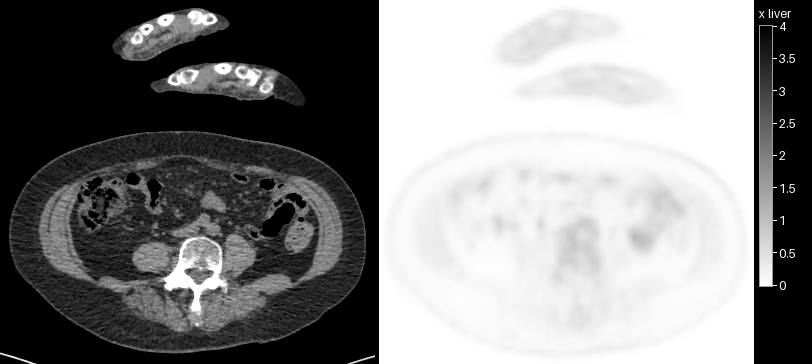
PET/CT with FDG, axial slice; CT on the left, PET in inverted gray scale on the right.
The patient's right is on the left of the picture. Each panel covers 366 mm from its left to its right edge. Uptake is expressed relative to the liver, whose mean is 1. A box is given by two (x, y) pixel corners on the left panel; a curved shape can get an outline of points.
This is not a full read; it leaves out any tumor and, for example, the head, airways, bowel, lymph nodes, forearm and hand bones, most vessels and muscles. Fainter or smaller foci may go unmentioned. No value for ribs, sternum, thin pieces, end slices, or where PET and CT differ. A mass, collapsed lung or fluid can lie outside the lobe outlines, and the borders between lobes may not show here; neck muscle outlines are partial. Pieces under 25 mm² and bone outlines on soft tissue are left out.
Abdomen.
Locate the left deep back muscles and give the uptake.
At (204, 288)-(259, 329); mean uptake 0.3 times the liver's.
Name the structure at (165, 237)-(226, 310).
Vertebra, mean uptake 0.7 times the liver's.
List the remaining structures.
Right psoas: (134, 242)-(170, 270); mean uptake 0.2 times the liver's
Inferior vena cava: (175, 224)-(196, 235)
Left common iliac artery: (208, 223)-(219, 235)
Left psoas: (227, 234)-(253, 273); mean uptake 0.2 times the liver's
Right deep back muscles: (128, 288)-(189, 329); mean uptake 0.2 times the liver's
Right common iliac artery: (197, 214)-(209, 225)